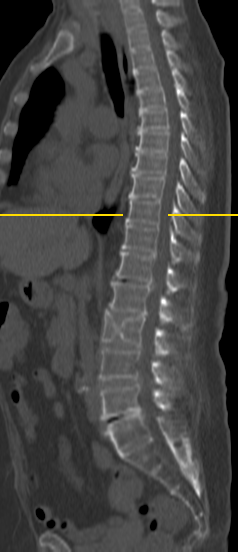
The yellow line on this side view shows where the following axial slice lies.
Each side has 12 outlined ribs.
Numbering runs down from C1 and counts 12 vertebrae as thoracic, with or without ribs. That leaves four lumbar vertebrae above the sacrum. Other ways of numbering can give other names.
The slice is at T10.
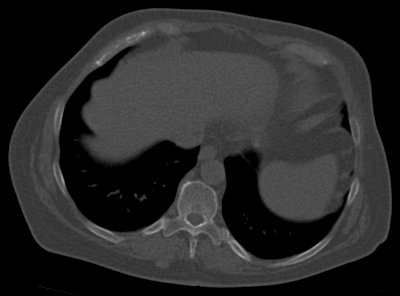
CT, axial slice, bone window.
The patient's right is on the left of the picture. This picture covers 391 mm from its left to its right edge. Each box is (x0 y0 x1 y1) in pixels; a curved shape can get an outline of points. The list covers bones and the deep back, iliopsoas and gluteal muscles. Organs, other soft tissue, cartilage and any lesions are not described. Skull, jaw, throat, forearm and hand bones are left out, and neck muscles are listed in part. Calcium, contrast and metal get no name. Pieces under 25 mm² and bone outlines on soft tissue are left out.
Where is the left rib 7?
At (350 119 359 145).
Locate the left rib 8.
At (347 179 357 205).
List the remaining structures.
Right rib 10: (143 218 168 234)
Right paraspinal muscles: (133 235 186 260)
Part of T9: (190 238 197 254)
Left rib 10: (221 229 249 259)
Left rib 9: outline 327,238 329,238 328,242 306,259 289,265 267,266 283,263 293,256 306,252
Right rib 8: (53 163 66 195)
Right rib 6: (95 60 102 66)
Right rib 9: (87 223 123 242)
Right rib 7: (53 106 63 134)
Left paraspinal muscles: (197 238 237 269)
T10: (163 181 222 245)